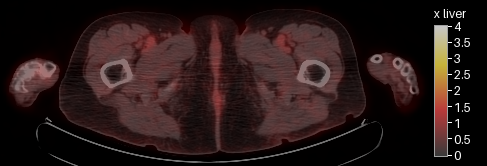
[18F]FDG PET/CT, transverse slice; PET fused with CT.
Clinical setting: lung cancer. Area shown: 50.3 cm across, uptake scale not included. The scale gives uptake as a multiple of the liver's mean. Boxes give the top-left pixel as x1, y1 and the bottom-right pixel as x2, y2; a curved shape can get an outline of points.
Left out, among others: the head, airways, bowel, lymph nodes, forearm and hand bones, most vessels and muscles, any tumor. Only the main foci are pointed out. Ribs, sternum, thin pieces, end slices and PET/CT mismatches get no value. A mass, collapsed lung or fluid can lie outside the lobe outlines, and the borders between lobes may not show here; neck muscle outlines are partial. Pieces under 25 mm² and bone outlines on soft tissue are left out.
Level of the upper thighs, below the pelvic bones.
Anatomy and uptake:
- Left gluteus maximus: x1=261 y1=96 x2=328 y2=133; mean uptake 0.3 times the liver's
- Right gluteus maximus: x1=107 y1=95 x2=177 y2=136; mean uptake 0.3 times the liver's
- Left femur: x1=297 y1=59 x2=330 y2=87; mean uptake 0.2 times the liver's
- Right femur: x1=100 y1=58 x2=133 y2=87; mean uptake 0.2 times the liver's